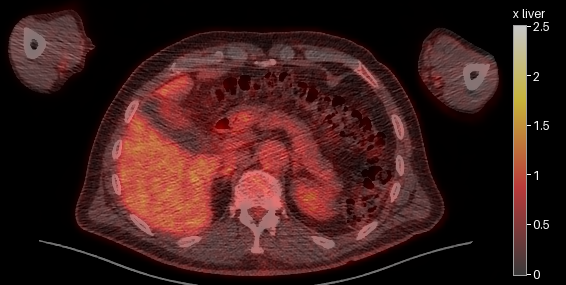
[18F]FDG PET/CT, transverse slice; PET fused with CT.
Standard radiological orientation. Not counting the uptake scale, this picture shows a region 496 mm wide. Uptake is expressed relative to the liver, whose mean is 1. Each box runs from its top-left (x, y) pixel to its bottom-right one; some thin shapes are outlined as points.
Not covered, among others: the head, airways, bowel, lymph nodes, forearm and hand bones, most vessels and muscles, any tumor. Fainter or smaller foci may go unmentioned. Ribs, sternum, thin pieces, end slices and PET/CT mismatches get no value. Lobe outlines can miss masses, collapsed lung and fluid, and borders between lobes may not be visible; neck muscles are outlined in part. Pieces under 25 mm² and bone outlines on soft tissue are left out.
The slice passes through the abdomen.
Left adrenal at (293, 157) to (300, 173). Right adrenal: (216, 166) to (234, 190). Gallbladder, (144, 96) to (201, 148), about 0.5 x liver. The left kidney is at (292, 178) to (335, 217). Liver (120, 103) to (231, 236) and (155, 74) to (200, 119) and (195, 68) to (229, 82): mean uptake on this slice 1.0 times the whole liver's mean. The pancreas is at outline (276, 111) (304, 125) (321, 159) (331, 163) (332, 170) (337, 172) (340, 190) (335, 193) (313, 177) (301, 161) (292, 135) (284, 128) (261, 124) (264, 117), about 0.7 x liver. Stomach with its contents (229, 94) to (278, 127) and (321, 129) to (334, 150): about 0.8 x liver. The aorta is at (259, 142) to (287, 170), about 0.8 x liver. IVC (222, 151) to (248, 167): about 0.8 x liver. Portal or splenic vein: (218, 139) to (238, 148). Left paraspinal muscles, (264, 224) to (319, 259), about 0.3 x liver. The right paraspinal muscles are at (197, 224) to (251, 259), about 0.2 x liver. The left humerus is at (463, 63) to (488, 90), about 0.2 x liver. The right humerus is at (23, 27) to (45, 58), about 0.1 x liver. Vertebrae (parts of two levels) (235, 170) to (280, 222) and (243, 220) to (276, 253): about 0.8 x liver. The right ribs are at (126, 101) to (137, 120) and (112, 140) to (120, 157) and (112, 173) to (119, 194) and (131, 215) to (150, 233) and (178, 237) to (199, 246). Left ribs at (354, 61) to (376, 83) and (392, 115) to (402, 137) and (397, 155) to (404, 174) and (391, 183) to (399, 200) and (357, 221) to (377, 239) and (314, 237) to (334, 248).